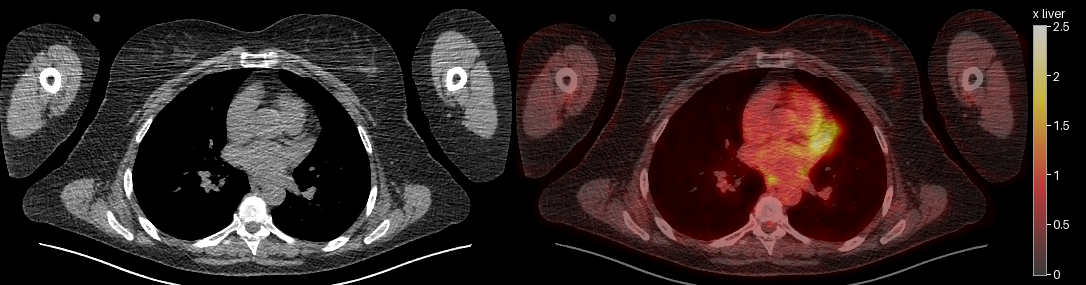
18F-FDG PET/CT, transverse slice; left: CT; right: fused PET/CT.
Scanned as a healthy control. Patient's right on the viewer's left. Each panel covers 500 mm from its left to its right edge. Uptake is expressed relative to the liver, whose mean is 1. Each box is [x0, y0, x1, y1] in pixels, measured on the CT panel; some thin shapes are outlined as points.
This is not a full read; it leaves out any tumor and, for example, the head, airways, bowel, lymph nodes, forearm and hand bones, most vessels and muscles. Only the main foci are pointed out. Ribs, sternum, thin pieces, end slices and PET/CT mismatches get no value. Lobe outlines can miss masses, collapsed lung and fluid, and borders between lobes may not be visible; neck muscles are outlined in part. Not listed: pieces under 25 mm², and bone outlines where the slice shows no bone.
Thoracic level.
On this slice:
Left lower lobe: [272, 188, 367, 241]; mean uptake 0.3 times the liver's
Right lower lobe: [133, 151, 249, 239]; mean uptake 0.2 times the liver's
Right middle lobe: [140, 93, 234, 169]; mean uptake 0.2 times the liver's
Left upper lobe: [278, 71, 369, 190]; mean uptake 0.3 times the liver's
Right upper lobe: [169, 68, 251, 109]
Left atrium: [241, 142, 293, 176]; mean uptake 1.0 times the liver's
Right atrium: [226, 91, 256, 139]; mean uptake 0.8 times the liver's
Aorta: [252, 111, 278, 138] and [262, 182, 286, 206]; mean uptake 0.8 times the liver's
Junction of the right ventricular outflow tract and the main pulmonary artery: [275, 94, 307, 133]; mean uptake 1.0 times the liver's
Left deep back muscles: [258, 240, 293, 258]; mean uptake 0.3 times the liver's
Right deep back muscles: [214, 240, 248, 258]; mean uptake 0.3 times the liver's
Left humerus: [446, 66, 466, 91]; mean uptake 0.2 times the liver's
Right humerus: [39, 68, 60, 93]; mean uptake 0.3 times the liver's
Left scapula: [364, 220, 388, 242]
Right scapula: [107, 212, 132, 239]
Sternum: [241, 54, 270, 66]
Vertebrae (parts of two levels): [240, 197, 267, 219] and [237, 226, 253, 236] and [255, 226, 268, 236] and [244, 239, 257, 253]
Right ribs: [137, 117, 151, 141] and [124, 169, 131, 196] and outline 235,215 239,223 234,231 216,244 204,246 195,244 225,229 233,222 and [140, 217, 159, 239]
Left ribs: [358, 126, 371, 151] and [368, 186, 376, 215] and [266, 217, 294, 243] and [323, 237, 348, 250]